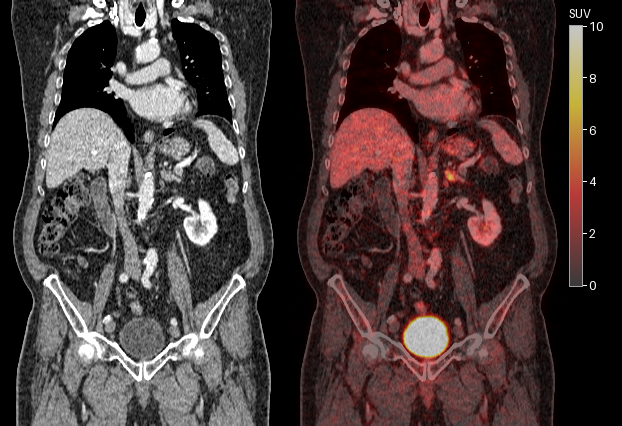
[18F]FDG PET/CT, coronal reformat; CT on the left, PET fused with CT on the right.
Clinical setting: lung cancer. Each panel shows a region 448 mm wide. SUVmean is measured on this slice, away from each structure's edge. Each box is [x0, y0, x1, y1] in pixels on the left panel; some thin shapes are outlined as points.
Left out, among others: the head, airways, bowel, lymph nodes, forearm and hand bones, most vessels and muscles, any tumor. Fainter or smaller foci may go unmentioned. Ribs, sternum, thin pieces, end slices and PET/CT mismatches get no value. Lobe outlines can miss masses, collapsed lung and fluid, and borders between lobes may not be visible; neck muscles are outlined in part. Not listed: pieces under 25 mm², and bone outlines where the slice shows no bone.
The plane lies in the middle of the trunk.
| Structure | Location | Uptake |
|---|---|---|
| left adrenal gland | [160, 167, 180, 181] | no mean, as the focus overlaps it |
| urinary bladder | [119, 317, 163, 357] | peak above SUV 10, the top of the scale |
| left kidney | [183, 199, 217, 245] | SUVmean 2.8, similar to the liver |
| liver | [45, 109, 123, 187] | SUVmean 2.9 |
| left lower lobe | [196, 105, 231, 121] and [164, 129, 172, 134] | - |
| right lower lobe | [53, 96, 125, 127] and [123, 124, 133, 140] | SUVmean 0.5, well below the liver |
| right middle lobe | [61, 81, 121, 102] | SUVmean 0.6, well below the liver |
| left upper lobe | [171, 19, 229, 108] | SUVmean 0.5, well below the liver |
| right upper lobe | [63, 21, 116, 83] | SUVmean 0.5, well below the liver |
| pancreas | [174, 167, 182, 175] | - |
| spleen | [193, 120, 237, 164] | SUVmean 2.2, below the liver |
| stomach | [159, 137, 189, 155] | SUVmean 2.5; in or next to it: peak SUV 4.5 in this picture |
| left thyroid lobe | [144, 6, 156, 29] | SUVmean 2.1, below the liver |
| right thyroid lobe | [124, 0, 133, 23] | SUVmean 1.8, below the liver |
| myocardium | [180, 99, 190, 115] | - |
| left atrium | [130, 84, 182, 119] | SUVmean 2.2, below the liver |
| aorta | [138, 173, 152, 217] and [136, 43, 159, 63] and [145, 248, 156, 262] | SUVmean 2.3, below the liver |
| left common iliac artery | [141, 263, 154, 288] | SUVmean 1.6, below the liver |
| left external iliac artery | [171, 317, 176, 324] | - |
| right iliac artery | [119, 272, 127, 282] | - |
| right external iliac artery | [103, 315, 110, 322] | - |
| left external iliac or femoral vein | [169, 325, 179, 337] | SUVmean 1.2, below the liver |
| left common iliac vein | [130, 268, 139, 280] | - |
| right external iliac vein | [105, 321, 115, 331] | - |
| right common iliac vein | [123, 263, 133, 271] | - |
| inferior vena cava | [108, 139, 138, 265] | SUVmean 2.4, below the liver |
| portal and splenic vein | [174, 156, 192, 168] and [90, 148, 96, 153] | - |
| pulmonary artery | [125, 58, 168, 83] | SUVmean 2.0, below the liver |
| left gluteus medius | [232, 291, 247, 342] | SUVmean 0.8 |
| right gluteus medius | [38, 300, 52, 344] | SUVmean 0.9 |
| left gluteus minimus | [219, 300, 234, 348] | SUVmean 0.7 |
| right gluteus minimus | [50, 293, 65, 337] | SUVmean 0.7 |
| left iliopsoas | outline 169,251 174,251 184,268 190,289 191,303 194,308 199,302 203,302 215,293 225,281 229,281 223,296 204,315 200,326 190,331 185,331 183,327 183,313 173,296 168,269 and [204, 355, 220, 387] | SUVmean 0.9 |
| right iliopsoas | outline 106,266 110,268 111,282 100,310 100,331 92,331 66,296 64,287 69,289 76,297 91,304 101,274 and [64, 360, 81, 389] | SUVmean 0.8 |
| left hip bone | outline 186,334 194,334 196,338 188,354 176,359 166,359 159,369 146,380 144,378 146,360 156,357 169,343 178,342 | SUVmean 1.0 |
| left ilium | outline 235,274 244,281 243,288 240,288 227,300 211,333 207,337 203,337 201,328 205,317 226,294 230,281 | SUVmean 1.3 |
| right ilium, acetabulum and pubic bone | outline 51,274 55,274 60,288 80,315 87,332 97,332 109,342 116,343 128,358 134,362 140,362 140,380 136,380 118,359 101,359 98,357 91,343 75,333 56,295 43,284 43,281 | SUVmean 1.2 |
| left clavicle | [172, 0, 182, 7] | - |
| right clavicle | [94, 0, 104, 7] | - |
| left femur | [193, 347, 203, 357] | - |
| right femur | [78, 342, 94, 359] | - |
| right ribs | [87, 21, 100, 25] and [75, 28, 82, 35] and [62, 45, 69, 52] and [58, 60, 65, 68] and [56, 77, 62, 87] and [54, 94, 60, 104] and [49, 111, 53, 123] and [44, 133, 48, 145] and [42, 158, 44, 168] and [38, 186, 43, 194] | - |
| left ribs | [178, 17, 192, 22] and [201, 23, 208, 29] and [215, 32, 223, 40] and [220, 47, 227, 53] and [222, 62, 228, 70] and [225, 77, 229, 87] and [228, 96, 234, 108] and [232, 120, 237, 132] and [239, 146, 244, 157] and [243, 182, 247, 190] | - |
On PET there is increased uptake at [199, 225, 202, 228], in or next to the left kidney (peak SUV 4.7 in this picture).
A focus of increased uptake lies in the left adrenal gland, at [161, 171, 169, 179]; peak SUV 6.8 in this picture.